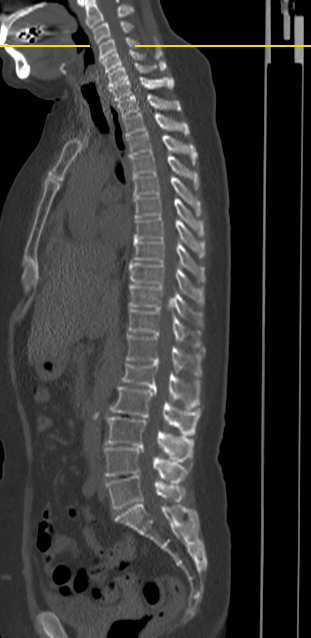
The yellow line on this side view shows where the following axial slice lies.
The line runs through the body of C4.
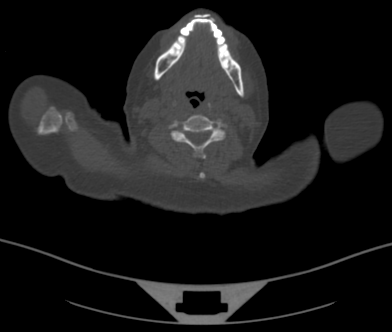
Axial CT, bone window.
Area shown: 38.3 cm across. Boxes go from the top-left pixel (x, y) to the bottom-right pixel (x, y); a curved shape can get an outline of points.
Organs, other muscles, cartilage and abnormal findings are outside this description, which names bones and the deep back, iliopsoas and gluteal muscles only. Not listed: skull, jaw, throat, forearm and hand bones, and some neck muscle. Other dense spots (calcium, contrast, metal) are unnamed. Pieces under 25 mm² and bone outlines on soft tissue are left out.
C4 vertebra: outline (192, 116) (206, 117) (212, 122) (220, 119) (226, 125) (219, 128) (225, 136) (210, 141) (202, 149) (205, 158) (195, 156) (195, 149) (188, 142) (172, 138) (172, 131) (182, 132) (197, 146) (209, 139) (212, 135) (209, 128) (184, 130) (181, 122) and (169, 120) to (179, 128). Right clavicle at (65, 113) to (76, 129). The right scapula is at (38, 107) to (62, 134).